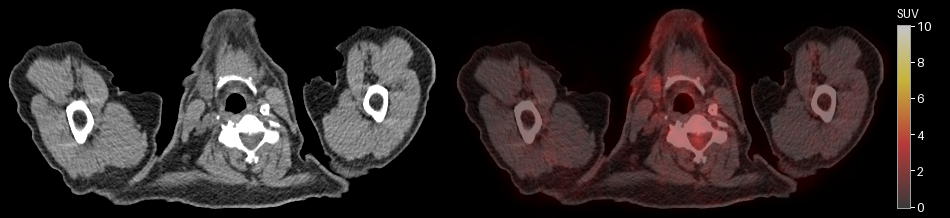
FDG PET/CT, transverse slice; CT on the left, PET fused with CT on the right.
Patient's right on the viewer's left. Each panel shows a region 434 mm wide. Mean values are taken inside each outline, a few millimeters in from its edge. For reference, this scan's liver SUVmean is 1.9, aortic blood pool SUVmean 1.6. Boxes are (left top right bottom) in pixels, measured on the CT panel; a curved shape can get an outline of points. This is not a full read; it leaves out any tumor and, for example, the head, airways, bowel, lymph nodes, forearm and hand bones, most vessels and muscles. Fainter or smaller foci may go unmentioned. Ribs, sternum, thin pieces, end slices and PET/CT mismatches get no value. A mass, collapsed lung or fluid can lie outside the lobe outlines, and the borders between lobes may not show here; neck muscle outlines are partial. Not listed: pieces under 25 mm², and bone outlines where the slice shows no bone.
Middle of the neck.
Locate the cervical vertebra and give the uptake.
Outline 245,115 254,115 266,131 277,134 273,142 265,141 255,150 265,138 266,131 237,132 240,144 253,151 256,162 246,161 247,151 218,139 223,130 221,126 227,126 230,120 234,129 and (269 120 279 127); SUVmean about 2.1.
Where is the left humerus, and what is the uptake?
At (364 84 387 122); SUVmean about 0.9.
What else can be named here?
Right humerus: (67 100 92 144); SUVmean about 0.8
There is a focus of increased uptake in the middle of the neck, right of the midline, in front of the spine (peak SUV 3.0 in this picture), at (207 81 211 88).